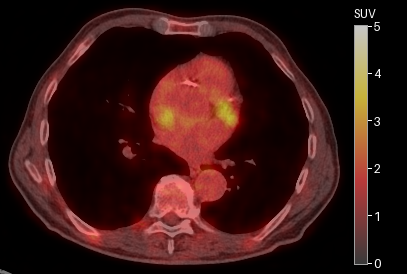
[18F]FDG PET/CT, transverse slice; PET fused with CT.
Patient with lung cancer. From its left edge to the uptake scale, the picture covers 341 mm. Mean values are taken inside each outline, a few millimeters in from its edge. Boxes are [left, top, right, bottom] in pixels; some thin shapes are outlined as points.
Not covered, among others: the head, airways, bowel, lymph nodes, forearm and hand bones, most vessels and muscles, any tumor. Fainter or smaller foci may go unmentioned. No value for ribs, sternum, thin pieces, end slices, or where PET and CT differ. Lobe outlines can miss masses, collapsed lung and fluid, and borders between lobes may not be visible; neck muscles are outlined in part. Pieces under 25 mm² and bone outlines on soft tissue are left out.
The slice passes through the chest.
| Structure | Location | Uptake |
|---|---|---|
| lower lobe of the left lung | [202, 117, 307, 232] | mean SUV 0.4 |
| lower lobe of the right lung | [48, 111, 187, 229] | mean SUV 0.3 |
| middle lobe of the right lung | [48, 33, 172, 136] | mean SUV 0.3 |
| upper lobe of the left lung | [199, 33, 304, 145] | mean SUV 0.3 |
| upper lobe of the right lung | [107, 28, 198, 67] | mean SUV 0.2 |
| heart muscle | [224, 108, 235, 119] | - |
| left atrium | [159, 120, 224, 159] | mean SUV 1.8 |
| right atrium | [148, 73, 170, 116] | mean SUV 1.9 |
| right ventricle | [194, 56, 233, 99] | mean SUV 1.8 |
| aorta | [165, 82, 203, 115] and [194, 170, 226, 201] | mean SUV 1.7 |
| left paraspinal muscles | [177, 237, 224, 253] | mean SUV 1.0 |
| right paraspinal muscles | [127, 236, 166, 252] | mean SUV 1.0 |
| right scapula | [27, 163, 40, 181] | - |
| sternum | [165, 20, 201, 34] | - |
| vertebrae (parts of two levels) | [153, 176, 192, 218] and [142, 220, 193, 238] and [168, 239, 173, 252] | mean SUV 1.7 |
| right ribs | [68, 40, 90, 64] and [43, 80, 56, 102] and [40, 122, 49, 144] and [45, 160, 55, 185] and [68, 211, 99, 235] | - |
| left ribs | [273, 56, 293, 79] and [302, 99, 312, 121] and [308, 136, 315, 158] and [296, 170, 307, 193] and [253, 205, 289, 239] and [191, 210, 214, 232] | - |